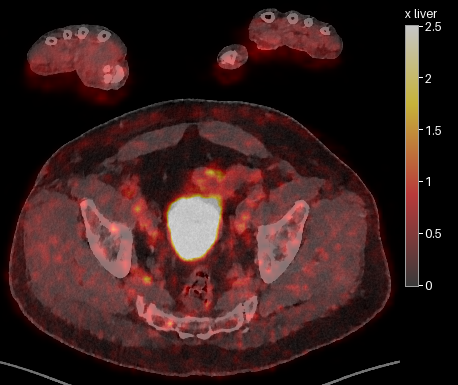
FDG PET/CT, axial view; fused image.
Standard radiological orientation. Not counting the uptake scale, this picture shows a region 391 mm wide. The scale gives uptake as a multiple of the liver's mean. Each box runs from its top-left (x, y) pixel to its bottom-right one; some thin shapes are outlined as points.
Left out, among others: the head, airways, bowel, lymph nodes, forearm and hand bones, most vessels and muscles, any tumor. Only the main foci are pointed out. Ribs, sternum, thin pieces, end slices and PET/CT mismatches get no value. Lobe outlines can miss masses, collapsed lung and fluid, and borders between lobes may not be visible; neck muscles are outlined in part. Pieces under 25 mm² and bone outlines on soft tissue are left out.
Pelvic level.
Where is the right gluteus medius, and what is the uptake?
At (25, 208) to (86, 298) and (95, 288) to (120, 306); about 0.4 x liver.
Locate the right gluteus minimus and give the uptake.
Outline (61, 201) (74, 207) (81, 238) (106, 274) (82, 267) (70, 254) (59, 226) (58, 204); about 0.3 x liver.
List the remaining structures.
Right iliac bone: (81, 198) to (132, 277) and (136, 298) to (142, 314); about 0.4 x liver
Left iliac or femoral artery: (249, 184) to (263, 203)
Left gluteus medius: (275, 202) to (361, 306); about 0.3 x liver
Bladder: (167, 196) to (221, 255); peak above the display maximum of 2.5 x liver
Right gluteus maximus: outline (36, 282) (65, 301) (91, 308) (102, 315) (141, 322) (151, 328) (154, 341) (148, 346) (139, 346) (87, 331) (44, 306) (33, 291); about 0.2 x liver
Right iliac vein: (141, 208) to (157, 235)
Left iliac bone: (257, 200) to (308, 283) and (243, 298) to (256, 320); about 0.4 x liver
Sacrum: (145, 304) to (244, 338); about 0.5 x liver
Right iliopsoas muscle: (75, 181) to (135, 224); about 0.3 x liver
Left iliac vein: (235, 198) to (252, 230); about 0.8 x liver
Right iliac artery: (133, 188) to (146, 217)
Left gluteus maximus: outline (335, 292) (345, 293) (345, 298) (331, 311) (280, 337) (249, 346) (238, 343) (239, 336) (256, 325); about 0.2 x liver
Left iliopsoas muscle: (256, 178) to (314, 220); about 0.3 x liver
Left gluteus minimus: outline (321, 202) (331, 209) (317, 249) (305, 266) (292, 270) (290, 267) (306, 240) (313, 208); about 0.2 x liver